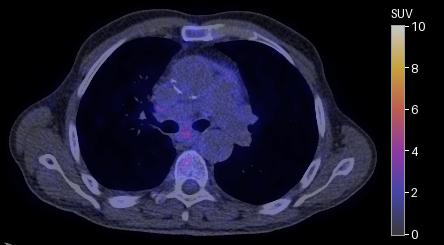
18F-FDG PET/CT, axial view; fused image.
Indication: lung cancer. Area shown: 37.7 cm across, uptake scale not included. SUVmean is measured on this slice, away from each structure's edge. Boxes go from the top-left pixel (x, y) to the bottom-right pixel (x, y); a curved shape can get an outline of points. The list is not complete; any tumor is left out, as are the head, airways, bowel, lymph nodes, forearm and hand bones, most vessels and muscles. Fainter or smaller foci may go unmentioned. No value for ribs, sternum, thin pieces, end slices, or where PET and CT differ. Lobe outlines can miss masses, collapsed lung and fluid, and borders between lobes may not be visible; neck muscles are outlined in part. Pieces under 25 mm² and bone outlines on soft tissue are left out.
The slice passes through the chest.
On this slice:
- Lower lobe of the left lung: (215, 144) to (314, 203); mean SUV 0.3
- Lower lobe of the right lung: (82, 137) to (175, 189); mean SUV 0.4
- Upper lobe of the left lung: (216, 41) to (317, 148); mean SUV 0.4
- Upper lobe of the right lung: (78, 38) to (178, 148); mean SUV 0.4
- Aorta: (175, 57) to (210, 94) and (199, 129) to (232, 162); mean SUV 1.3
- Pulmonary artery: (184, 77) to (247, 142); mean SUV 1.3
- Left paraspinal muscles: (191, 203) to (230, 222); mean SUV 0.7
- Right paraspinal muscles: (148, 200) to (181, 220); mean SUV 0.7
- Left scapula: outline (348, 158) (353, 160) (353, 164) (346, 174) (334, 176) (322, 189) (295, 205) (301, 196) (324, 185) (335, 167); mean SUV 0.9
- Right scapula: outline (46, 154) (55, 158) (64, 175) (77, 184) (84, 193) (91, 196) (97, 202) (98, 207) (77, 192) (58, 170) (49, 168) (40, 161) (40, 158)
- Sternum: (181, 25) to (213, 40)
- Vertebrae (parts of two levels): (156, 150) to (217, 205) and (182, 211) to (187, 219); mean SUV 2.0
- Right ribs: outline (121, 41) (100, 64) (90, 78) (83, 94) (78, 96) (79, 87) (84, 82) (91, 67) (98, 62) (107, 50) and (70, 126) to (78, 162) and (82, 175) to (100, 194) and (110, 196) to (139, 206)
- Left ribs: (251, 34) to (294, 65) and (315, 97) to (324, 136) and (301, 160) to (318, 188) and (259, 200) to (287, 213)
Focal uptake in the chest, near the midline, at (180, 126) to (191, 139): SUV up to 3.6 here.